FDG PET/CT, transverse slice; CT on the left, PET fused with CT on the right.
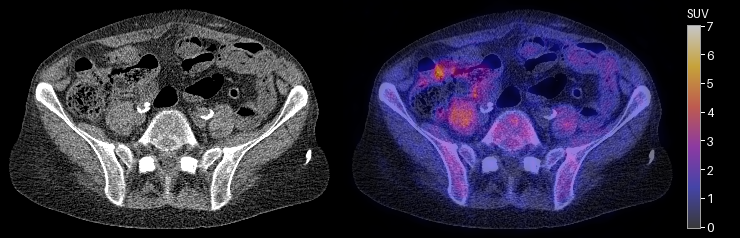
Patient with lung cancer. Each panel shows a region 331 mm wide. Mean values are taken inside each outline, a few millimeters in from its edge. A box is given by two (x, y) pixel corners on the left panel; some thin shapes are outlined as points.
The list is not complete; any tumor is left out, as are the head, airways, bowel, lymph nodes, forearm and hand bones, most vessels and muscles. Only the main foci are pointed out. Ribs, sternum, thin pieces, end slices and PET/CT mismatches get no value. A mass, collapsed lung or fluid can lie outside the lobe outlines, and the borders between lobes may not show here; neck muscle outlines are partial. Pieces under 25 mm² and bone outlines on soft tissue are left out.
The slice passes through the pelvis.
Outlined structures:
- Left iliac artery: (200, 107)-(212, 119)
- Right iliac artery: (137, 101)-(149, 113)
- Left iliac vein: (192, 112)-(205, 128)
- Right iliac vein: (135, 112)-(145, 123)
- Left paraspinal muscles: (173, 180)-(205, 208); mean SUV 0.8
- Right paraspinal muscles: (127, 175)-(162, 208); mean SUV 0.8
- Right gluteus maximus: (73, 174)-(97, 191)
- Left gluteus medius: outline (301, 111) (305, 115) (302, 130) (291, 145) (261, 168) (253, 182) (246, 187) (237, 187) (235, 177) (246, 155); mean SUV 0.9
- Right gluteus medius: outline (43, 107) (88, 146) (102, 168) (100, 179) (90, 176) (56, 145) (41, 119); mean SUV 1.1
- Left psoas muscle: (209, 106)-(232, 136); mean SUV 2.2
- Left iliacus muscle: outline (272, 120) (274, 120) (273, 123) (266, 130) (251, 139) (232, 145) (227, 145) (224, 142) (226, 138) (241, 132) (253, 131)
- Right psoas muscle: (107, 103)-(136, 131); mean SUV 3.3
- Right iliacus muscle: (76, 123)-(106, 139)
- Left iliac bone: outline (295, 84) (302, 84) (306, 91) (305, 105) (242, 155) (229, 181) (229, 199) (212, 210) (210, 186) (213, 172) (223, 159) (224, 148) (240, 146) (262, 135) (280, 116); mean SUV 1.8
- Right iliac bone: outline (41, 81) (51, 84) (62, 110) (76, 126) (93, 138) (114, 146) (112, 153) (122, 168) (125, 183) (122, 205) (113, 203) (106, 196) (103, 166) (92, 146) (36, 99) (36, 86); mean SUV 2.0
- Sacrum: (183, 148)-(223, 171) and (115, 144)-(136, 168) and (138, 157)-(151, 167) and (166, 177)-(169, 193); mean SUV 1.6
- Vertebra: (140, 111)-(196, 150) and (144, 161)-(154, 171) and (181, 163)-(189, 171); mean SUV 2.4
Further areas of uptake in the abdomen or pelvis: (92, 66)-(99, 77); SUV up to 5.1 here.